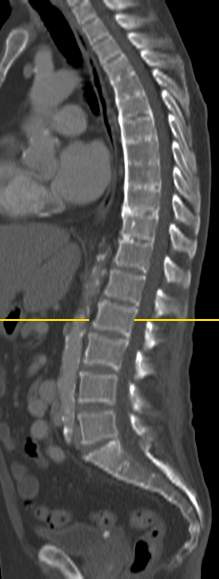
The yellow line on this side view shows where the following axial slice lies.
The line runs through the body of L2.
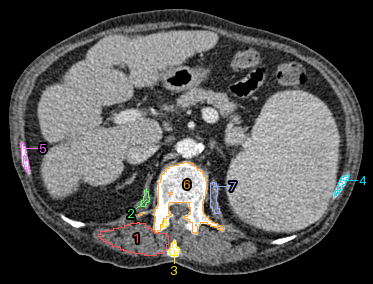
CT, axial slice, soft-tissue window.
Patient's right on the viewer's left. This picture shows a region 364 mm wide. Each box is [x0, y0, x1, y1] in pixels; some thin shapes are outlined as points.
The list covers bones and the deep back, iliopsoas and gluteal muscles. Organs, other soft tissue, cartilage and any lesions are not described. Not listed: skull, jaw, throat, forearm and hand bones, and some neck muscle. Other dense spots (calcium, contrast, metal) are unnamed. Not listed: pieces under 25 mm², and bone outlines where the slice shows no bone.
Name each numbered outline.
1: right deep back muscles
2: right psoas
3: L1 vertebra
4: left 11th rib
5: right 11th rib
6: L2 vertebra
7: left psoas
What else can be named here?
Left 12th rib: [274, 236, 296, 242]
Right 12th rib: [61, 214, 83, 226]
Left deep back muscles: [183, 228, 248, 262]